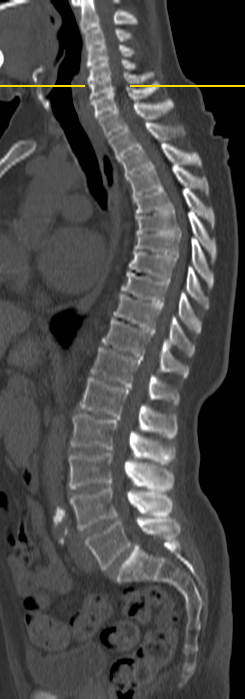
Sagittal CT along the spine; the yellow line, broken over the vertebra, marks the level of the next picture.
Level: C6.
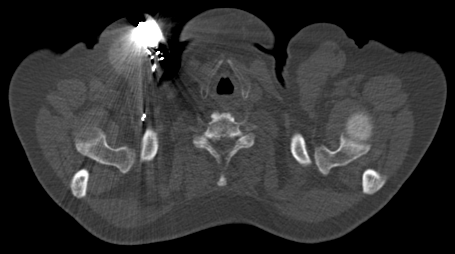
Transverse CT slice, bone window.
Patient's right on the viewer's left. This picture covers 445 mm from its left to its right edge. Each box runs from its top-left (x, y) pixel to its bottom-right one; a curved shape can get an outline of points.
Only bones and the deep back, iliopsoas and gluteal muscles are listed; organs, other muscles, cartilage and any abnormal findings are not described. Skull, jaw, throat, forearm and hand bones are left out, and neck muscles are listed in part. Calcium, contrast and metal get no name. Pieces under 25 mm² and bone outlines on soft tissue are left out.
Anatomy:
C6 vertebra: (189, 112) to (255, 140) and (225, 141) to (253, 163) and (194, 141) to (221, 163)
Part of C7: (239, 133) to (253, 140) and (194, 136) to (207, 141) and (217, 176) to (225, 184)
Left clavicle: (291, 134) to (312, 166)
Right clavicle: (139, 129) to (157, 162)
Left humerus: (341, 108) to (374, 144)
Right humerus: (74, 119) to (97, 140)
Left scapula: (314, 136) to (370, 173) and (362, 169) to (387, 193)
Right scapula: (74, 128) to (135, 172) and (69, 169) to (89, 197)
Left deep back muscles (part): (233, 156) to (259, 188)
Right deep back muscles (part): (185, 153) to (212, 186)